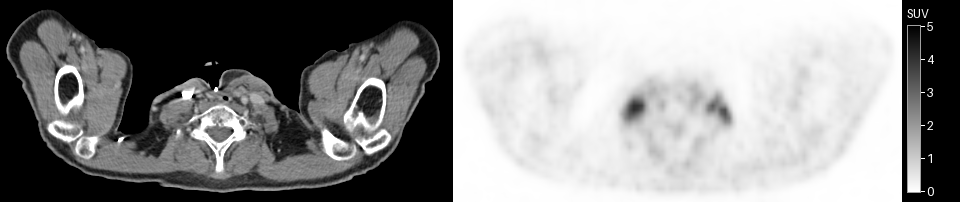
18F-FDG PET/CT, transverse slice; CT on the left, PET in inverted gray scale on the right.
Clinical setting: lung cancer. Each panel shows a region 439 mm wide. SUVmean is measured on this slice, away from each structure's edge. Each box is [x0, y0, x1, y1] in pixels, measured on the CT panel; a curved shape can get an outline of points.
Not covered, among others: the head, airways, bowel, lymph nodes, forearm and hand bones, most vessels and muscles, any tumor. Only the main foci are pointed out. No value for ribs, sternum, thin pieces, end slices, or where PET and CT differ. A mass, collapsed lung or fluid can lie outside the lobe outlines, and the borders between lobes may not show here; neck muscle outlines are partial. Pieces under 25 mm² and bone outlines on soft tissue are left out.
The slice passes through the lower neck.
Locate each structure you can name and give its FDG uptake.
On this slice:
Left deep back muscles (part): [228, 147, 253, 170]; SUVmean 0.9
Right deep back muscles (part): [179, 142, 209, 167]; SUVmean 0.7
Left clavicle: [321, 130, 354, 159]; SUVmean 0.6
Right clavicle: [76, 138, 98, 156]
Left humerus: [344, 77, 385, 133]; SUVmean 0.3
Right humerus: [54, 65, 83, 118]; SUVmean 0.3
Left scapula: [355, 128, 389, 153]; SUVmean 0.5
Right scapula: [48, 119, 81, 141]; SUVmean 0.3
Vertebra: outline 216,105 224,105 256,125 246,127 242,138 230,142 222,153 219,169 213,148 191,133 202,131 219,144 234,132 234,128 206,124 202,129 199,118 188,123 194,116; SUVmean 0.7
There is a focus of increased uptake in the lower neck, right of the midline, beside the spine (peak SUV 4.1 in this picture), at [173, 99, 191, 118]. There is a focus of increased uptake in the lower neck, far left of the midline (peak SUV 3.4 in this picture), at [265, 107, 275, 119]. Focal uptake in the lower neck, left of the midline, beside the spine, at [256, 101, 263, 110]: peak SUV 3.1 in this picture.